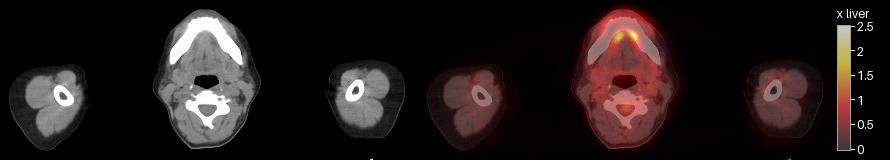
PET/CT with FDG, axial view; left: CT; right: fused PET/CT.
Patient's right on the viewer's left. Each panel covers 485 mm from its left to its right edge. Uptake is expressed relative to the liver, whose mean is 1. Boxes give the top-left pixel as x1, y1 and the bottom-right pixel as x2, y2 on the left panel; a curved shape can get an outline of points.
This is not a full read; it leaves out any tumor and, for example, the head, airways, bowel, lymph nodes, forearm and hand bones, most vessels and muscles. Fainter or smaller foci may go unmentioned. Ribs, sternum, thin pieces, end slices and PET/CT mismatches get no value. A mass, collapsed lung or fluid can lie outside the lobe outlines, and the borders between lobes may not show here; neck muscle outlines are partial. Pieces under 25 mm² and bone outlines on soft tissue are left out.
Level of the middle cervical spine.
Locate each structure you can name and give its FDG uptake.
Anatomy and uptake:
- Left humerus: x1=346 y1=79 x2=364 y2=100; about 0.1 x liver
- Right humerus: x1=54 y1=85 x2=72 y2=105; about 0.3 x liver
- Cervical vertebra: x1=186 y1=93 x2=229 y2=127
There is a focus of increased uptake at the level of the middle of the neck, over 4 cm in front of the spine, near the midline (up to 2.0 x liver), at x1=211 y1=31 x2=218 y2=40. A focus of increased uptake lies at the level of the middle of the neck, over 4 cm in front of the spine, near the midline, at x1=196 y1=32 x2=205 y2=41; up to 2.0 x liver.